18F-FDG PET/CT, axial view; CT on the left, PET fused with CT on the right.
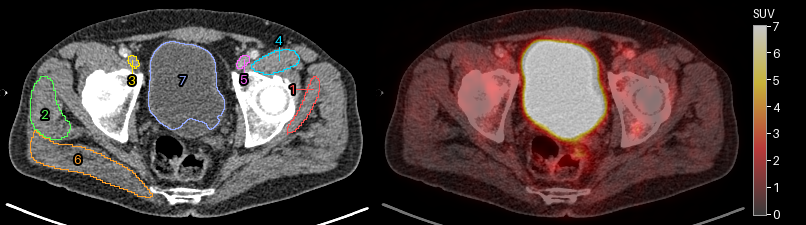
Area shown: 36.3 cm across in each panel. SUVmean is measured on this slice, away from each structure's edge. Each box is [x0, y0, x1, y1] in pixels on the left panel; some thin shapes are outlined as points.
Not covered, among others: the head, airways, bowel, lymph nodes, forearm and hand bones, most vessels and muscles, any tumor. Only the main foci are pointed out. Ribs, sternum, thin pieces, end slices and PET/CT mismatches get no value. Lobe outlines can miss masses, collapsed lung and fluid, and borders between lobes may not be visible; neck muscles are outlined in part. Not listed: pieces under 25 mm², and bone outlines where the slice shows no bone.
Pelvic level.
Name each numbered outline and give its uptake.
1: left gluteus minimus, SUVmean 0.7
2: right gluteus medius, SUVmean 0.8
3: right external iliac or femoral vein
4: left iliopsoas, SUVmean 1.2
5: left external iliac or femoral vein
6: right gluteus maximus, SUVmean 0.5
7: urinary bladder, peak above SUV 7, the top of the scale
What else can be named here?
Left external iliac or femoral artery: [250, 49, 259, 59]
Right external iliac or femoral artery: [119, 47, 129, 55]
Left gluteus maximus: outline 337,135 343,137 343,145 329,168 284,174 257,183 236,196 220,196 223,184 260,158 310,147; SUVmean 0.7
Left gluteus medius: [300, 86, 341, 142]; SUVmean 0.7
Right gluteus minimus: outline 63,75 69,78 70,86 95,128 83,125 63,102 60,94; SUVmean 0.8
Right iliopsoas: [77, 43, 124, 69]; SUVmean 1.1
Left ilium and acetabulum: [231, 72, 293, 146]; SUVmean 1.4
Right ilium and acetabulum: [82, 69, 142, 142]; SUVmean 1.3
Sacrum: [151, 187, 213, 203]
Left femur: [257, 84, 290, 115]
Right femur: [100, 89, 109, 98]